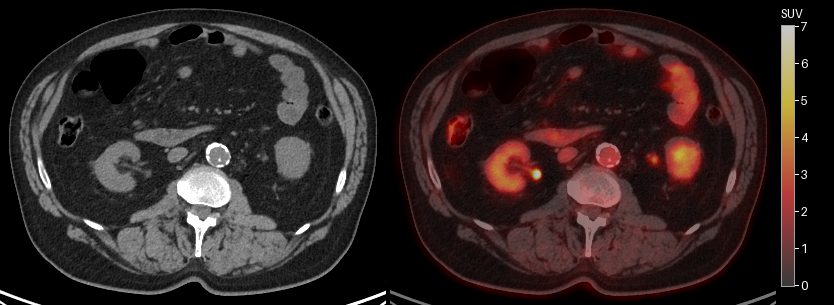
[18F]FDG PET/CT, axial slice; CT on the left, PET fused with CT on the right.
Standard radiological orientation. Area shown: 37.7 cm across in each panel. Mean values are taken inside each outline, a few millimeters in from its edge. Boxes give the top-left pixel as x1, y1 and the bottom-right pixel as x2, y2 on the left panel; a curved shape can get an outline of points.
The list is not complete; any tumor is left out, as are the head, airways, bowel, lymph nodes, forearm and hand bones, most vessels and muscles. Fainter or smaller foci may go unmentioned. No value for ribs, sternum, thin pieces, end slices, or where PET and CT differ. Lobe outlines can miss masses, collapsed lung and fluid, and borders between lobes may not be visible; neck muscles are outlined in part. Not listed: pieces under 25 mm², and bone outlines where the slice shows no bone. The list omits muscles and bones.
Abdomen.
Anatomy and uptake:
Left kidney: x1=274 y1=137 x2=311 y2=179; mean SUV 3.3
Right kidney: x1=94 y1=140 x2=139 y2=191; mean SUV 3.2
Aorta: x1=206 y1=143 x2=230 y2=164; mean SUV 2.0
IVC: x1=168 y1=148 x2=187 y2=162
Increased uptake in or close to the left kidney lies at x1=285 y1=148 x2=295 y2=160; SUV up to 4.9 here. On PET there is increased uptake at x1=142 y1=169 x2=150 y2=179, in or next to the right kidney (peak above the display maximum of SUV 7).